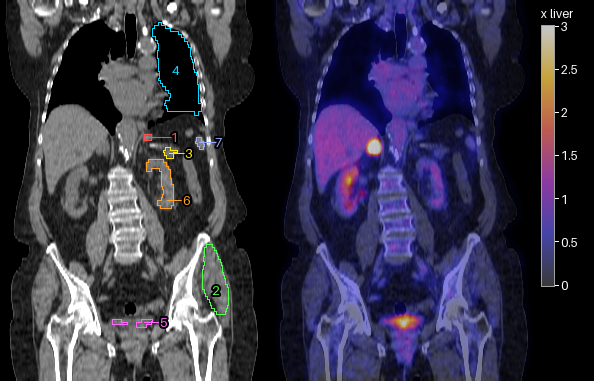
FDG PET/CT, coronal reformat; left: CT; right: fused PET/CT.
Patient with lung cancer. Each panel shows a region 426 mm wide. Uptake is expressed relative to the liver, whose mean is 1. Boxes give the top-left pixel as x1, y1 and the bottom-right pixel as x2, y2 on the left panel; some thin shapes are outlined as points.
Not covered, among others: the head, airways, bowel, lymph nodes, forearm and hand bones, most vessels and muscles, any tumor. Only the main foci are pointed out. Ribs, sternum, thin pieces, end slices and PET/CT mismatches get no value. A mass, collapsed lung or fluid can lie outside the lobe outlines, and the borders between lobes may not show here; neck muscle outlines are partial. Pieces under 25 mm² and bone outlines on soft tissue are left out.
The plane lies in the middle of the trunk.
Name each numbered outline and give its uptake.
1: stomach with its contents
2: left gluteus medius, about 0.3 x liver
3: pancreas
4: upper lobe of the left lung, about 0.3 x liver
5: bladder, up to 2.8 x liver
6: left kidney, about 0.9 x liver
7: spleen
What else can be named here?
Right kidney: x1=64 y1=166 x2=88 y2=218; about 1.2 x liver
Liver: x1=43 y1=103 x2=107 y2=193; mean uptake on this slice 1.0 times the whole liver's mean
Lower lobe of the left lung: x1=158 y1=112 x2=176 y2=121 and x1=198 y1=112 x2=203 y2=121 and x1=148 y1=122 x2=151 y2=127
Lower lobe of the right lung: x1=48 y1=84 x2=121 y2=133; about 0.3 x liver
Middle lobe of the right lung: x1=53 y1=75 x2=102 y2=90
Upper lobe of the right lung: x1=56 y1=22 x2=124 y2=77; about 0.2 x liver
Heart muscle: x1=153 y1=94 x2=162 y2=115
Left atrium: x1=112 y1=81 x2=150 y2=111; about 0.9 x liver
Aorta: x1=117 y1=119 x2=137 y2=158 and x1=141 y1=41 x2=151 y2=49; about 0.8 x liver
Left iliac vein: x1=144 y1=253 x2=157 y2=274
Right iliac vein: x1=103 y1=253 x2=111 y2=274
Portal or splenic vein: x1=158 y1=144 x2=162 y2=149
Pulmonary artery: x1=102 y1=66 x2=134 y2=80 and x1=139 y1=56 x2=154 y2=71; about 0.8 x liver
Right gluteus medius: x1=33 y1=256 x2=57 y2=324; about 0.3 x liver
Left gluteus minimus: x1=192 y1=269 x2=206 y2=311
Right gluteus minimus: x1=55 y1=272 x2=69 y2=314; about 0.3 x liver
Left psoas muscle: x1=138 y1=190 x2=162 y2=252; about 0.2 x liver
Left iliacus muscle: x1=169 y1=247 x2=192 y2=274; about 0.3 x liver
Right psoas muscle: x1=86 y1=194 x2=107 y2=268; about 0.3 x liver
Right iliopsoas muscle: x1=69 y1=262 x2=91 y2=283; about 0.3 x liver
Left iliac bone and acetabulum: outline 199,234 207,234 209,243 206,243 203,247 192,272 191,296 195,300 196,308 180,308 176,312 180,327 169,327 166,330 175,278 186,268 188,262 195,255; about 0.5 x liver
Left ischiopubic ramus and ischium: x1=151 y1=340 x2=158 y2=352
Right iliac bone and acetabulum: outline 50,244 55,244 55,249 63,268 70,272 71,275 74,275 75,278 83,281 88,287 100,333 89,333 90,319 85,311 70,311 71,294 67,281 57,268 56,262 53,261 50,253 46,252; about 0.5 x liver
Right ischiopubic ramus and ischium: x1=108 y1=344 x2=114 y2=355
Left clavicle: x1=168 y1=3 x2=176 y2=11
Right clavicle: x1=79 y1=0 x2=86 y2=5
Left femur: x1=174 y1=303 x2=220 y2=380; about 0.3 x liver
Right femur: x1=47 y1=306 x2=91 y2=380; about 0.4 x liver
Left humerus: x1=214 y1=9 x2=217 y2=11
Right humerus: x1=33 y1=0 x2=58 y2=15; about 0.2 x liver
Right scapula: x1=64 y1=0 x2=71 y2=5
Vertebrae (parts of five levels): x1=112 y1=169 x2=124 y2=171 and x1=108 y1=175 x2=134 y2=193 and x1=108 y1=197 x2=139 y2=214 and x1=111 y1=215 x2=143 y2=236 and x1=114 y1=237 x2=143 y2=255; about 0.7 x liver
Right ribs: x1=91 y1=16 x2=98 y2=21 and x1=72 y1=28 x2=77 y2=33 and x1=64 y1=41 x2=67 y2=46 and x1=58 y1=56 x2=61 y2=61 and x1=53 y1=66 x2=57 y2=74 and x1=48 y1=81 x2=51 y2=86 and x1=45 y1=94 x2=49 y2=102 and x1=42 y1=112 x2=45 y2=121 and x1=38 y1=134 x2=41 y2=143 and x1=37 y1=159 x2=39 y2=165
Left ribs: x1=163 y1=22 x2=170 y2=27 and x1=182 y1=31 x2=187 y2=36 and x1=191 y1=44 x2=194 y2=52 and x1=194 y1=59 x2=198 y2=65 and x1=197 y1=72 x2=201 y2=77 and x1=200 y1=84 x2=204 y2=93 and x1=201 y1=100 x2=204 y2=108 and x1=204 y1=116 x2=207 y2=124 and x1=207 y1=137 x2=209 y2=146 and x1=210 y1=159 x2=212 y2=165
Increased uptake in or close to the bladder lies at x1=125 y1=315 x2=144 y2=327; peak above the display maximum of 3 x liver. On PET there is increased uptake at x1=76 y1=178 x2=81 y2=183, in or next to the right kidney (up to 2.7 x liver).
Further areas of uptake in the abdomen or pelvis: x1=97 y1=137 x2=111 y2=152; peak above the display maximum of 3 x liver.